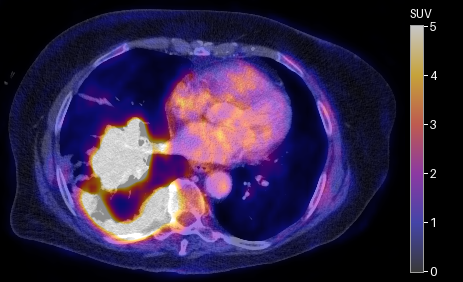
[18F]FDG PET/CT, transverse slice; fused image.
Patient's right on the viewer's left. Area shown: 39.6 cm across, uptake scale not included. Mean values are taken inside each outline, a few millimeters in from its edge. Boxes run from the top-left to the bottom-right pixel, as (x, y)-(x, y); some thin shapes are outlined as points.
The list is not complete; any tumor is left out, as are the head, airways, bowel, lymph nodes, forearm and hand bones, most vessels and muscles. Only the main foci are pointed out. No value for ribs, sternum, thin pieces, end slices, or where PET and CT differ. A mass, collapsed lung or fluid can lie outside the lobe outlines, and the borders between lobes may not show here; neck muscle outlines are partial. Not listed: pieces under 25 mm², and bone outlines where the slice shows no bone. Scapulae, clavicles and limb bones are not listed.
Thoracic level.
Outlined structures:
- Left lower lobe: (215, 112)-(326, 240); SUVmean 0.7
- Right lower lobe: (61, 98)-(130, 162) and outline (152, 155) (182, 156) (186, 161) (185, 174) (173, 178) (165, 188) (156, 189) (144, 201) (138, 216) (128, 222) (117, 220) (108, 209) (103, 194) (107, 192) (107, 199) (112, 200) (114, 190) (128, 189) (142, 182) (148, 176) (152, 159) (149, 156) and (146, 124)-(168, 141) and (77, 178)-(98, 192) and (75, 164)-(91, 175) and (147, 209)-(157, 225); SUVmean 1.3
- Right middle lobe: (79, 50)-(189, 123); SUVmean 0.7
- Left upper lobe: outline (267, 59) (279, 62) (302, 79) (317, 111) (309, 112) (293, 124) (295, 110) (281, 70)
- Myocardium: outline (266, 89) (286, 93) (291, 99) (294, 117) (288, 134) (279, 143) (263, 154) (250, 155) (247, 147) (263, 141) (280, 123) (283, 115) (281, 104) (269, 98) (243, 111) (227, 99); SUVmean 2.1
- Left atrium: (176, 121)-(245, 161); SUVmean 2.7
- Right atrium: (167, 76)-(208, 120); SUVmean 2.8
- Left ventricle: (221, 99)-(282, 148); SUVmean 2.7
- Right ventricle: (196, 62)-(272, 98); SUVmean 2.2
- Aorta: (204, 172)-(231, 198) and (207, 107)-(214, 114); SUVmean 2.4
- Left deep back muscles: (189, 238)-(226, 254); SUVmean 1.0
- Right deep back muscles: (139, 236)-(178, 252); SUVmean 1.3
- Sternum: (193, 43)-(209, 54)
- Vertebrae (parts of two levels): (155, 179)-(215, 241) and (179, 239)-(186, 254); SUVmean 2.6
- Right ribs: (93, 44)-(128, 66) and (55, 95)-(71, 134) and (56, 170)-(75, 215) and (107, 233)-(151, 243)
- Left ribs: (276, 53)-(303, 77) and (318, 102)-(331, 135) and (304, 175)-(325, 220) and (216, 233)-(268, 249)
An area of increased uptake lies in the chest, right of the midline, next to the right lower lobe and the spine, covering (81, 118)-(180, 239); peak above SUV 5, the top of the scale.